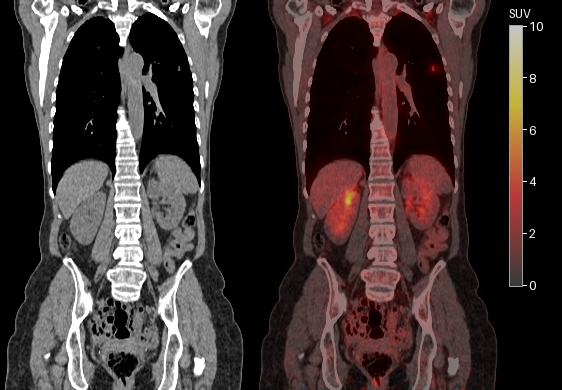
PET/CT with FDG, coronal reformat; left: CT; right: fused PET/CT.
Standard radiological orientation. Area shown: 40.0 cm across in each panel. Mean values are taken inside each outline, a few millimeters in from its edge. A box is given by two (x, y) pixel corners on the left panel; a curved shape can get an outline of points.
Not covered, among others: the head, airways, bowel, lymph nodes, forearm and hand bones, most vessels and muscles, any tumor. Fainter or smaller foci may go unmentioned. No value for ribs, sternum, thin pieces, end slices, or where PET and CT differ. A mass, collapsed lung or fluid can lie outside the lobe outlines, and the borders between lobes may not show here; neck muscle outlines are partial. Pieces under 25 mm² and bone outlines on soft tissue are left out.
The plane lies in the middle of the trunk.
Outlined structures:
- Left kidney: (147, 180)-(184, 230); mean SUV 2.4
- Right kidney: (70, 191)-(104, 243); mean SUV 3.0
- Liver: (56, 161)-(107, 218); mean SUV 2.0
- Lower lobe of the left lung: (139, 90)-(199, 181); mean SUV 0.5
- Lower lobe of the right lung: (51, 73)-(119, 190); mean SUV 0.4
- Upper lobe of the left lung: (129, 13)-(192, 91); mean SUV 0.4
- Upper lobe of the right lung: (57, 17)-(121, 87); mean SUV 0.4
- Spleen: (154, 156)-(198, 192); mean SUV 2.0
- Aorta: (127, 54)-(143, 140); mean SUV 1.7
- Pulmonary artery: (142, 77)-(157, 98); mean SUV 1.7
- Left gluteus maximus: (199, 307)-(214, 366) and (195, 373)-(210, 389); mean SUV 0.6
- Right gluteus maximus: (33, 300)-(53, 389); mean SUV 0.6
- Left gluteus medius: (177, 270)-(201, 346); mean SUV 0.7
- Right gluteus medius: (48, 264)-(71, 325); mean SUV 0.6
- Left gluteus minimus: (182, 332)-(184, 336)
- Left psoas muscle: (141, 189)-(160, 267); mean SUV 0.7
- Left iliacus muscle: (162, 276)-(172, 291)
- Right psoas muscle: (92, 191)-(112, 267); mean SUV 0.7
- Left iliac bone, acetabulum and ischium: outline (185, 261) (191, 263) (177, 283) (174, 294) (177, 333) (182, 341) (182, 350) (177, 358) (176, 381) (173, 389) (158, 389) (163, 378) (164, 351) (166, 350) (168, 333) (166, 322) (163, 320) (159, 309) (164, 296) (174, 284) (178, 268); mean SUV 0.9
- Right iliac bone, acetabulum and ischium: (63, 257)-(88, 389); mean SUV 0.9
- Sacrum: (112, 289)-(138, 301); mean SUV 1.5
- Left clavicle: (169, 2)-(178, 10)
- Right clavicle: (72, 6)-(80, 14)
- Left femur: (194, 358)-(203, 374)
- Right femur: (45, 354)-(47, 357)
- Left humerus: (194, 0)-(220, 18); mean SUV 0.3
- Right humerus: (32, 0)-(52, 20); mean SUV 0.5
- Left scapula: (194, 13)-(210, 36) and (182, 4)-(188, 12) and (205, 82)-(207, 95); mean SUV 1.1
- Right scapula: outline (53, 9) (58, 13) (58, 16) (50, 39) (42, 104) (40, 104) (39, 58) (42, 39) (45, 35) (45, 28) (40, 21) (50, 15) and (61, 6)-(67, 14); mean SUV 0.9
- Vertebrae (parts of 13 levels): (111, 0)-(116, 3) and (128, 0)-(135, 3) and (99, 2)-(116, 10) and (128, 2)-(143, 10) and (125, 13)-(130, 16) and (115, 17)-(130, 31) and (117, 32)-(128, 44) and (116, 111)-(126, 125) and (116, 126)-(133, 141) and (116, 142)-(137, 160) and (114, 163)-(138, 179) and (114, 182)-(139, 200) and (115, 204)-(139, 220) and (115, 225)-(140, 243) and (113, 246)-(142, 265) and (106, 268)-(145, 288); mean SUV 1.7
- Right ribs: (91, 7)-(96, 12) and (109, 15)-(111, 20) and (67, 32)-(72, 40) and (58, 60)-(61, 68) and (54, 77)-(57, 85) and (52, 94)-(55, 102) and (51, 107)-(55, 117) and (49, 122)-(53, 132) and (49, 141)-(52, 151) and (48, 163)-(50, 173) and (49, 187)-(53, 196)
- Left ribs: outline (144, 4) (150, 4) (152, 7) (160, 11) (165, 17) (165, 20) (160, 16) (157, 16) (153, 12) (150, 12) (146, 8) (143, 8) and (133, 17)-(135, 20) and (178, 36)-(184, 42) and (187, 58)-(191, 65) and (192, 73)-(195, 80) and (193, 86)-(196, 95) and (193, 101)-(198, 110) and (195, 118)-(198, 126) and (197, 135)-(199, 145) and (199, 156)-(202, 168) and (200, 180)-(203, 192)
On PET there is increased uptake at (164, 208)-(167, 213) and (171, 195)-(174, 198), in or next to the left kidney (highest among them: SUV up to 4.2 here). On PET there is increased uptake at (84, 221)-(88, 228) and (88, 189)-(100, 218), in or next to the right kidney (brightest of these: SUV up to 7.8 here).
A focus of increased uptake lies in the lower neck, left of the midline, next to the left clavicle, at (174, 13)-(176, 16); SUV up to 2.8 here.